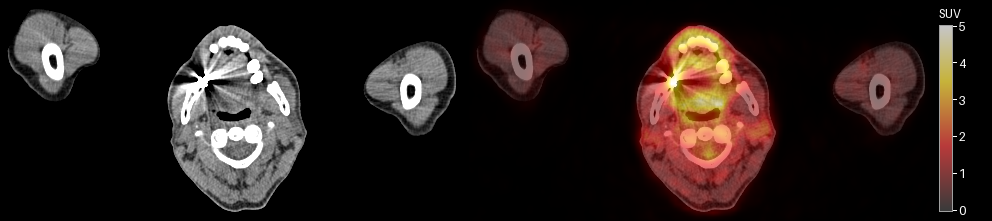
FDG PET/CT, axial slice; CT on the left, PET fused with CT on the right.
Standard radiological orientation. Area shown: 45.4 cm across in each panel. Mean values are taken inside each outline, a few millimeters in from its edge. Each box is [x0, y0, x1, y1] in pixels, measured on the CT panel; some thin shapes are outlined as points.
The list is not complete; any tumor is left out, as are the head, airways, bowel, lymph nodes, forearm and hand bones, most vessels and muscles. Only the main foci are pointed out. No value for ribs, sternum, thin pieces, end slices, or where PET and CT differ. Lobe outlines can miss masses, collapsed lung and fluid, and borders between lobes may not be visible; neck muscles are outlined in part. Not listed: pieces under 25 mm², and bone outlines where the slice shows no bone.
Level of the upper cervical spine.
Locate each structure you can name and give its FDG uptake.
Anatomy and uptake:
Left humerus: [401, 73, 421, 108]; mean SUV 0.4
Right humerus: [42, 42, 63, 79]; mean SUV 0.4
Cervical vertebrae (parts of two levels): [268, 123, 274, 127] and outline 252,124 260,129 261,135 257,156 246,167 233,167 219,159 212,143 213,132 224,129 226,134 224,145 215,148 218,153 240,161 258,148 257,142 250,142 245,137 245,128 and [228, 128, 244, 139] and [196, 131, 203, 136]; mean SUV 2.4
Increased uptake at the level of the upper neck, right of the midline, in front of the spine covers [198, 57, 256, 110] (peak above the display maximum of SUV 5). There is a focus of increased uptake at the level of the upper neck, over 4 cm in front of the spine, near the midline (SUV up to 4.3 here), at [206, 31, 251, 53]. A focus of increased uptake lies at the level of the upper neck, over 4 cm in front of the spine, at [246, 56, 259, 76]; SUV up to 3.9 here.